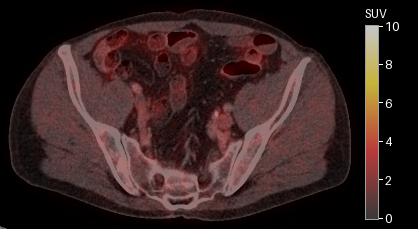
[18F]FDG PET/CT, transverse slice; fused image.
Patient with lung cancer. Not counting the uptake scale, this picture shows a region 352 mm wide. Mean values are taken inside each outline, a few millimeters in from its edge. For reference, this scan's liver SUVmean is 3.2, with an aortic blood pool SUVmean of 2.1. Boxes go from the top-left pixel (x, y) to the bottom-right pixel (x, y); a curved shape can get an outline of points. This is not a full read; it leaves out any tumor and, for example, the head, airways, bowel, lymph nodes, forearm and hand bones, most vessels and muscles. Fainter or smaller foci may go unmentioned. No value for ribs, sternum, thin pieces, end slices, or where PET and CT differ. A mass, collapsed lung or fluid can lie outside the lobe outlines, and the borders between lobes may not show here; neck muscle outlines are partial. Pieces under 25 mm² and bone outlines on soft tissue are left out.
The slice passes through the pelvis.
The left iliac artery is at (223, 102) to (231, 111). Right iliac artery: (131, 82) to (141, 91). Left iliac vein at (217, 113) to (233, 128). The right iliac vein is at (134, 92) to (145, 111). Left gluteus maximus outline (312, 152) (318, 152) (324, 161) (324, 171) (318, 177) (275, 189) (244, 205) (231, 205) (237, 196) (251, 189) (266, 173): SUVmean about 0.8. Right gluteus maximus outline (45, 147) (53, 147) (94, 167) (118, 189) (136, 199) (139, 205) (115, 202) (94, 189) (46, 171) (41, 163): SUVmean about 0.7. The left gluteus medius is at outline (320, 78) (325, 79) (330, 90) (331, 123) (327, 135) (316, 145) (260, 169) (263, 156) (305, 109), SUVmean about 1.0. Right gluteus medius (32, 73) to (104, 163): SUVmean about 0.8. Left gluteus minimus outline (306, 69) (313, 69) (318, 81) (298, 117) (277, 131) (297, 100): SUVmean about 0.7. Right gluteus minimus, outline (57, 62) (62, 69) (68, 97) (84, 125) (66, 112) (55, 94) (52, 70), SUVmean about 0.8. The left iliopsoas is at (232, 61) to (296, 128), SUVmean about 0.8. Right iliopsoas, (78, 62) to (131, 125), SUVmean about 0.8. Left ilium outline (303, 58) (310, 60) (305, 64) (290, 112) (268, 136) (261, 155) (242, 185) (228, 194) (229, 176) (242, 149) (240, 142) (242, 144) (246, 133) (262, 124) (280, 105) (289, 79): SUVmean about 1.1. Right ilium outline (63, 44) (70, 47) (80, 95) (88, 111) (119, 132) (130, 176) (130, 191) (126, 191) (115, 178) (94, 132) (69, 94) (65, 64) (58, 55): SUVmean about 1.1. Sacrum outline (123, 136) (134, 139) (139, 151) (156, 161) (162, 169) (196, 176) (200, 190) (207, 189) (214, 180) (209, 171) (212, 162) (221, 159) (232, 142) (239, 142) (239, 148) (224, 192) (215, 192) (210, 200) (202, 200) (193, 208) (177, 206) (169, 209) (135, 185) (129, 174): SUVmean about 1.1.